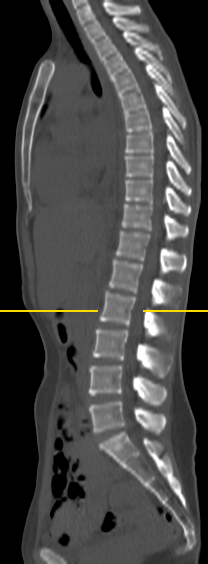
Sagittal CT along the spine; the yellow line, broken over the vertebra, marks the level of the next picture.
The slice is at L2.
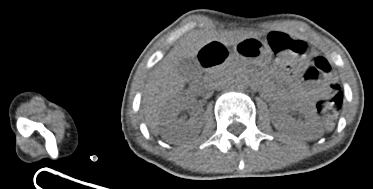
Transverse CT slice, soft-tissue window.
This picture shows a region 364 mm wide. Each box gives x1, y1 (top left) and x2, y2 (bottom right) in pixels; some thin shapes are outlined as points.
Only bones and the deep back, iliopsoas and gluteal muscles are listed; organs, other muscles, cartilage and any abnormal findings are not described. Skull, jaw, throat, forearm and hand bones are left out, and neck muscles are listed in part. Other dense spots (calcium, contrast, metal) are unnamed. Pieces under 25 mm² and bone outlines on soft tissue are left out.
L2 vertebra at x1=200 y1=93 x2=272 y2=151. Left 10th rib at x1=345 y1=84 x2=350 y2=100. Left 11th rib at x1=339 y1=118 x2=344 y2=130. The right 9th rib is at x1=148 y1=51 x2=161 y2=66. The right 10th rib is at x1=134 y1=93 x2=139 y2=109. The right 11th rib is at x1=140 y1=124 x2=148 y2=137. Right 12th rib: x1=159 y1=141 x2=167 y2=146. Right humerus: x1=17 y1=117 x2=57 y2=157. Left deep back muscles: x1=246 y1=141 x2=301 y2=169. The right deep back muscles are at x1=177 y1=148 x2=238 y2=172. The left psoas is at x1=257 y1=99 x2=268 y2=127. The right psoas is at x1=203 y1=105 x2=213 y2=132.